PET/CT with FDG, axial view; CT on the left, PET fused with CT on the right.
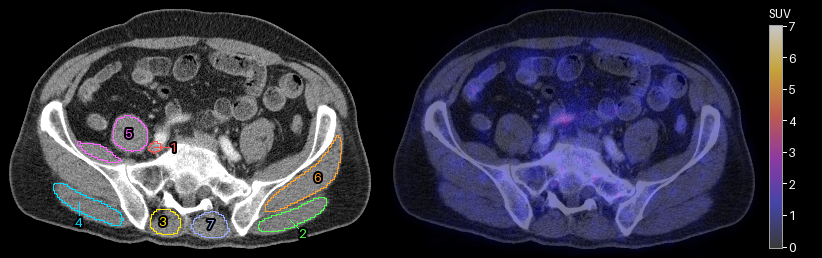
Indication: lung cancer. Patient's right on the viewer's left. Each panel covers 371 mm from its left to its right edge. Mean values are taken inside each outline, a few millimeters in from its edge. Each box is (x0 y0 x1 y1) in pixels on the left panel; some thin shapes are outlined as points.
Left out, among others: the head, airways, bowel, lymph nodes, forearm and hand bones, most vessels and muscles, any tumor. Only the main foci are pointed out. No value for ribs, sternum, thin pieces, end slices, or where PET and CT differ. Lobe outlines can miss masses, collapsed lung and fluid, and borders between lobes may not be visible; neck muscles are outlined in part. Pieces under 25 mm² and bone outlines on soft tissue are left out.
Pelvis.
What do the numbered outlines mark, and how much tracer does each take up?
1: right iliac vein
2: left gluteus maximus, SUVmean 0.7
3: right deep back muscles, SUVmean 0.7
4: right gluteus maximus, SUVmean 0.8
5: right psoas and iliacus, SUVmean 0.5
6: left gluteus medius, SUVmean 0.7
7: left deep back muscles, SUVmean 0.6
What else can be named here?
Left iliac artery: (221 137 240 160)
Right iliac artery: (154 131 166 143) and (179 115 186 119)
Left iliac vein: (194 132 218 151)
Right gluteus medius: outline 42,135 52,138 74,160 109,183 116,199 112,202 102,199 62,179 45,160; SUVmean 0.7
Left psoas: (239 120 272 159); SUVmean 0.7
Left iliacus: outline 313,123 314,136 306,159 277,176 259,176 259,172 274,161 300,149; SUVmean 0.5
Left ilium: outline 319,104 326,104 334,111 332,140 309,165 267,195 257,219 241,236 231,222 234,206 250,196 254,181 277,180 307,159 315,139; SUVmean 1.0
Right ilium: outline 53,100 61,101 67,134 87,157 110,166 124,164 127,179 146,204 144,228 136,227 128,219 119,195 104,174 42,130 42,111; SUVmean 1.0
Sacrum: (127 143 250 203) and outline 165,194 169,194 184,209 195,208 207,198 212,208 206,210 201,208 181,214 173,207 165,207; SUVmean 1.2